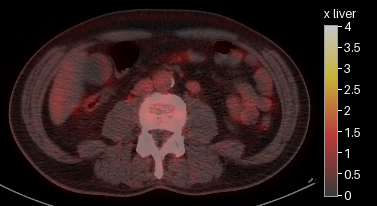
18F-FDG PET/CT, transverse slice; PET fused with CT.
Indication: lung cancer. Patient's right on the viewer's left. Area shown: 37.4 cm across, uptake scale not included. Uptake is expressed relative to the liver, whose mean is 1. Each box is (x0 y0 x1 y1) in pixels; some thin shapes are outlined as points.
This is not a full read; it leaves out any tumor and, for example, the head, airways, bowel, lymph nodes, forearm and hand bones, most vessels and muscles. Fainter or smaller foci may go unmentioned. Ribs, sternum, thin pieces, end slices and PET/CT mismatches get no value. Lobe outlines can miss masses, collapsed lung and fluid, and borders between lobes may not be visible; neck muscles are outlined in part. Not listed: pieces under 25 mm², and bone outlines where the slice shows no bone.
Abdomen.
[{"structure": "gallbladder", "location": "(86 53 110 79)", "uptake": "mean uptake 0.3 times the liver's"}, {"structure": "liver", "location": "(49 49 86 124)"}, {"structure": "aorta", "location": "(152 70 173 90)", "uptake": "mean uptake 0.8 times the liver's"}, {"structure": "inferior vena cava", "location": "(134 79 153 94)", "uptake": "mean uptake 0.8 times the liver's"}, {"structure": "left deep back muscles", "location": "(166 147 219 185)", "uptake": "mean uptake 0.3 times the liver's"}, {"structure": "right deep back muscles", "location": "(96 149 151 185)", "uptake": "mean uptake 0.3 times the liver's"}, {"structure": "left psoas", "location": "(187 99 215 138)", "uptake": "mean uptake 0.2 times the liver's"}, {"structure": "right psoas", "location": "(103 100 136 138)", "uptake": "mean uptake 0.3 times the liver's"}, {"structure": "vertebrae (parts of two levels)", "location": "(136 93 184 155) and outline 149,139 158,151 161,151 170,140 176,147 175,152 167,152 160,159 162,169 160,177 155,175 154,157 150,153 143,155 144,143"}]